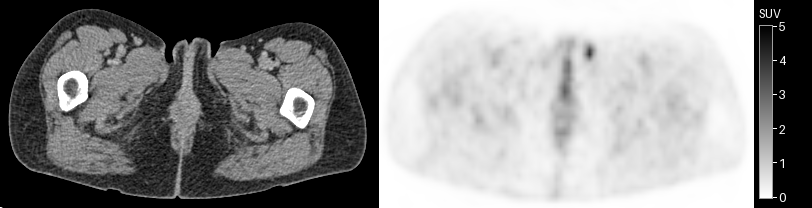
FDG PET/CT, axial view; CT on the left, PET in inverted gray scale on the right.
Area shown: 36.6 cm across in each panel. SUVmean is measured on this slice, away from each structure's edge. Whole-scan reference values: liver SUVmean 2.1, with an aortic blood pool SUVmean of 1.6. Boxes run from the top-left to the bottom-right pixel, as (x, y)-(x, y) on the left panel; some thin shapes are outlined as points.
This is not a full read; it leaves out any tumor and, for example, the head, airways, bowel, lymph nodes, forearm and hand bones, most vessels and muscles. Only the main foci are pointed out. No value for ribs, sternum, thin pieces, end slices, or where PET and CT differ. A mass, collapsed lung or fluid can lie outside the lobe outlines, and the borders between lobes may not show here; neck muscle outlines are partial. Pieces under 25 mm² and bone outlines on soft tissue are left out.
Upper thighs.
Left gluteus maximus (220, 134)-(319, 178): SUVmean about 0.6. The right gluteus maximus is at (49, 119)-(127, 172), SUVmean about 0.6. Left femur (279, 88)-(314, 127): SUVmean about 1.1. The right femur is at (57, 70)-(87, 110), SUVmean about 1.1.